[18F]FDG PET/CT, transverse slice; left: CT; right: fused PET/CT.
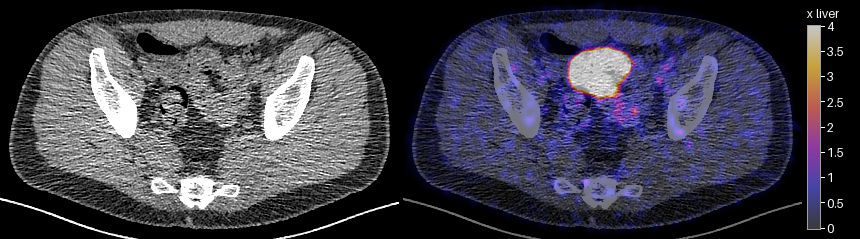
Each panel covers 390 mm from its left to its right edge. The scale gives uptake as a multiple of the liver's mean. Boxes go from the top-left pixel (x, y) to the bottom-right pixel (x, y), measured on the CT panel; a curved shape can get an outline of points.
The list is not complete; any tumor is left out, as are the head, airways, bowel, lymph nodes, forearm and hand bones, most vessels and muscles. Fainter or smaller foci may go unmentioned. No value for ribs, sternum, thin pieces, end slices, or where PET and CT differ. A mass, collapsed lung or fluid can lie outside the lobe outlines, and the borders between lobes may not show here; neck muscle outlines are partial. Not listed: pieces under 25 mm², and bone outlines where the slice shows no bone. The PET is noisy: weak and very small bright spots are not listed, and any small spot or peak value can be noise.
The slice passes through the pelvis.
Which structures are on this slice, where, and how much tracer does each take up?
[{"structure": "left external iliac artery", "location": "(262, 56) to (272, 68)"}, {"structure": "right external iliac artery", "location": "(138, 56) to (146, 65)"}, {"structure": "left external iliac vein", "location": "(248, 63) to (264, 83)"}, {"structure": "right external iliac vein", "location": "(144, 64) to (157, 80)"}, {"structure": "left gluteus maximus", "location": "outline (361, 126) (364, 126) (363, 146) (360, 156) (349, 168) (293, 186) (250, 205) (239, 200) (242, 187) (271, 164) (320, 152)", "uptake": "mean uptake 0.2 times the liver's"}, {"structure": "right gluteus maximus", "location": "outline (41, 129) (63, 133) (96, 152) (135, 167) (146, 178) (152, 199) (142, 202) (118, 186) (51, 162) (39, 146)", "uptake": "mean uptake 0.3 times the liver's"}, {"structure": "left gluteus medius", "location": "(290, 53) to (363, 152)", "uptake": "mean uptake 0.3 times the liver's"}, {"structure": "right gluteus medius", "location": "(37, 46) to (89, 136)", "uptake": "mean uptake 0.3 times the liver's"}, {"structure": "left gluteus minimus", "location": "(299, 55) to (330, 131)", "uptake": "mean uptake 0.2 times the liver's"}, {"structure": "right gluteus minimus", "location": "outline (76, 43) (83, 44) (86, 49) (87, 85) (107, 126) (85, 111) (74, 92) (70, 63) (71, 49)", "uptake": "mean uptake 0.3 times the liver's"}, {"structure": "left iliopsoas", "location": "(261, 35) to (313, 92)", "uptake": "mean uptake 0.3 times the liver's"}, {"structure": "right iliopsoas", "location": "(93, 30) to (141, 94)", "uptake": "mean uptake 0.4 times the liver's"}, {"structure": "left ilium", "location": "(264, 55) to (314, 140)", "uptake": "mean uptake 0.4 times the liver's"}, {"structure": "right ilium", "location": "(90, 47) to (137, 137)", "uptake": "mean uptake 0.4 times the liver's"}, {"structure": "sacrum", "location": "(151, 178) to (238, 208)", "uptake": "mean uptake 0.4 times the liver's"}]
Further areas of uptake in the abdomen or pelvis: (165, 47) to (229, 98); peak above 4 times the liver's mean, the top of the scale.